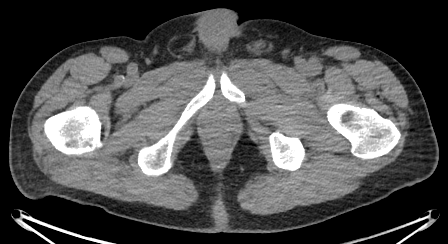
CT, axial slice, soft-tissue window.
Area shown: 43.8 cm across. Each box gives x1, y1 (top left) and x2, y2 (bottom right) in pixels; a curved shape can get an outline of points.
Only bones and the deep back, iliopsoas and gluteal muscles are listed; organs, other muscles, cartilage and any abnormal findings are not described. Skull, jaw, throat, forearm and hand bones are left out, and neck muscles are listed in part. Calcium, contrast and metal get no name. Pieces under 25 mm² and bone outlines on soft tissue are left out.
Pelvic level.
Structures:
- Left ischium: x1=269 y1=133 x2=303 y2=170
- Left pubic bone: x1=220 y1=72 x2=244 y2=105
- Right ischium and pubic bone: outline 210,76 214,82 213,92 175,133 167,170 158,175 144,173 138,164 140,151 157,143 174,128
- Left femur: x1=326 y1=103 x2=399 y2=158
- Right femur: x1=44 y1=107 x2=100 y2=154
- Left gluteus maximus: x1=241 y1=158 x2=369 y2=213
- Right gluteus maximus: x1=43 y1=156 x2=195 y2=207
- Left iliopsoas: x1=326 y1=68 x2=353 y2=96
- Right iliopsoas: x1=91 y1=91 x2=109 y2=111